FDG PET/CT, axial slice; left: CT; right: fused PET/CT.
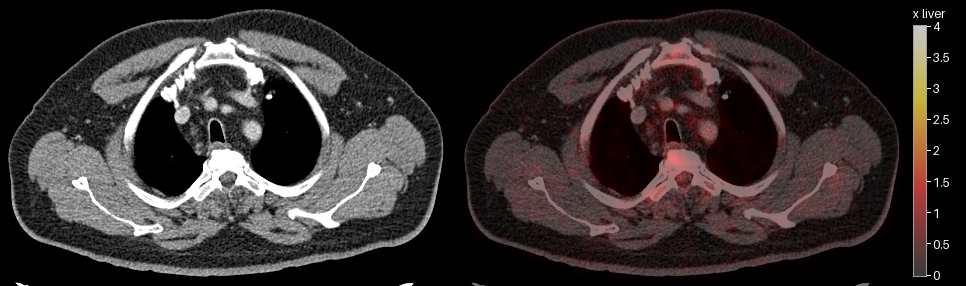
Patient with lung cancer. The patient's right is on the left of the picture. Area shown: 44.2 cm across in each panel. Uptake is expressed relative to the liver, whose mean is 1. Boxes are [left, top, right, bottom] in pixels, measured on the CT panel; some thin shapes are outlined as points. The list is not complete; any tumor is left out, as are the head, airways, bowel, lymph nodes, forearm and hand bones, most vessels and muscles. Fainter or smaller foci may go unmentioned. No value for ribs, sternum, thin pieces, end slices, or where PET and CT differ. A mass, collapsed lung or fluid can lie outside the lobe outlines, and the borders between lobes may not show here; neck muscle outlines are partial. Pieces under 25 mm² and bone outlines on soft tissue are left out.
Level of the thoracic inlet.
The left upper lobe is at [251, 84, 319, 184], mean uptake 0.2 times the liver's. The right upper lobe is at [136, 101, 204, 195], mean uptake 0.1 times the liver's. Left deep back muscles [236, 190, 264, 217]: mean uptake 0.3 times the liver's. Right deep back muscles [191, 191, 226, 221]: mean uptake 0.3 times the liver's. The left scapula is at outline 370,163 377,164 379,172 334,210 331,218 337,225 329,227 311,217 290,216 289,212 296,208 308,213 321,213 333,208 360,187, mean uptake 0.4 times the liver's. The right scapula is at outline 80,177 86,179 94,199 109,212 110,209 115,212 115,216 121,213 116,216 141,226 159,224 161,230 135,234 129,223 100,211 89,193 73,184. Sternum: [195, 39, 246, 71]. Vertebrae (parts of two levels): [210, 150, 244, 169] and [236, 170, 263, 194] and [195, 171, 221, 200]. Right ribs: outline 171,67 172,70 156,85 142,108 132,138 125,141 126,125 137,105 and [162, 87, 175, 103] and outline 205,163 210,171 208,179 192,196 176,206 151,204 130,186 156,198 173,201 184,195 201,176. Left ribs at outline 287,70 309,91 326,119 329,132 324,132 314,114 313,107 and outline 246,164 254,173 280,187 295,187 318,177 299,194 280,195 266,189 251,177 245,171.